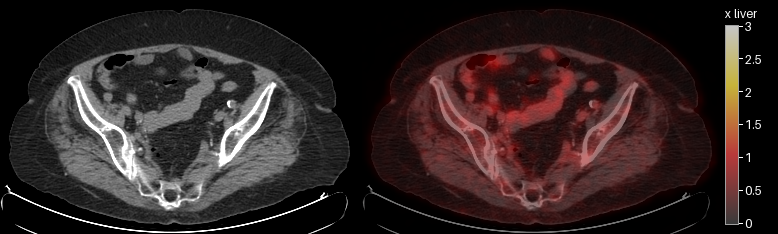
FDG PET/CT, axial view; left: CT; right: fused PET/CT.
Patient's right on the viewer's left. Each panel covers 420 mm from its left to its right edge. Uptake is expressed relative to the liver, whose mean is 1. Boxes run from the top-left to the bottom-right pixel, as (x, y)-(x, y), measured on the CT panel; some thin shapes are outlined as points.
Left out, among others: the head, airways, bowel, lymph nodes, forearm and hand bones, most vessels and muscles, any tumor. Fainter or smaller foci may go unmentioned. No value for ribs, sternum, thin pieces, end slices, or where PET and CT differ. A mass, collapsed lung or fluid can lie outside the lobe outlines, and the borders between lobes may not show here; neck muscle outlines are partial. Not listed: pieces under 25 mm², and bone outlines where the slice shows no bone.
Pelvis.
| Structure | Location | Uptake |
|---|---|---|
| left iliac artery | (227, 100)-(235, 107) | - |
| right iliac artery | (104, 93)-(111, 100) | - |
| left iliac vein | (214, 111)-(224, 121) | - |
| right iliac vein | (122, 106)-(130, 115) | - |
| left gluteus maximus | outline (274, 157) (289, 157) (290, 162) (281, 172) (244, 185) (209, 205) (202, 203) (203, 193) (233, 169) (249, 162) | mean uptake 0.3 times the liver's |
| right gluteus maximus | (59, 151)-(140, 204) | mean uptake 0.3 times the liver's |
| left gluteus medius | (239, 101)-(299, 160) | mean uptake 0.3 times the liver's |
| right gluteus medius | outline (54, 98) (62, 102) (70, 124) (106, 151) (108, 158) (84, 150) (62, 148) (53, 141) (50, 134) (49, 105) | mean uptake 0.4 times the liver's |
| left gluteus minimus | outline (276, 92) (284, 100) (280, 116) (270, 129) (247, 144) (247, 139) (265, 120) (271, 98) | mean uptake 0.2 times the liver's |
| right gluteus minimus | outline (66, 89) (70, 92) (79, 114) (97, 134) (99, 140) (85, 133) (72, 119) (63, 98) | - |
| left iliopsoas | outline (262, 84) (266, 84) (266, 87) (250, 110) (228, 126) (225, 123) (226, 114) (238, 107) (254, 88) | mean uptake 0.3 times the liver's |
| right iliopsoas | (86, 90)-(124, 125) | mean uptake 0.4 times the liver's |
| left ilium | outline (272, 83) (275, 86) (261, 123) (231, 159) (219, 165) (218, 153) (225, 132) (254, 108) | mean uptake 0.5 times the liver's |
| right ilium | outline (72, 76) (80, 82) (94, 110) (123, 132) (132, 150) (130, 176) (117, 167) (103, 138) (83, 119) (75, 92) (68, 82) | mean uptake 0.6 times the liver's |
| sacrum | outline (133, 159) (153, 191) (158, 191) (161, 184) (166, 183) (177, 187) (185, 195) (191, 194) (200, 185) (198, 198) (193, 201) (185, 199) (177, 206) (165, 208) (156, 197) (141, 194) (133, 178) | mean uptake 0.4 times the liver's |